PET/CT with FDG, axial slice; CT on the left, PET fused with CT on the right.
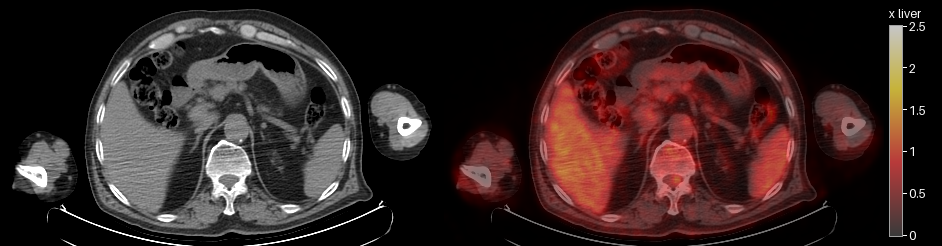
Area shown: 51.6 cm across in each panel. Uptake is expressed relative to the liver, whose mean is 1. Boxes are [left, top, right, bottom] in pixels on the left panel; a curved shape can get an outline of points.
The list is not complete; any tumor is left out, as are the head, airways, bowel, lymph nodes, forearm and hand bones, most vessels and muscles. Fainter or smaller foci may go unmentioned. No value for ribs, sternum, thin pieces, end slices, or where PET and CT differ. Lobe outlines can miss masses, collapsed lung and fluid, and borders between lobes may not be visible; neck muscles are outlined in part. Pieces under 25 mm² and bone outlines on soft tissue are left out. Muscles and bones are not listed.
The slice passes through the abdomen.
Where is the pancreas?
At [201, 82, 245, 97] and [258, 105, 281, 118].
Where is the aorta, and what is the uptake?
At [224, 114, 249, 140]; mean uptake 0.6 times the liver's.
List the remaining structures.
Liver: [101, 82, 184, 211] and [196, 114, 217, 120]; here 1.1 times the whole liver's mean
Right adrenal gland: [191, 132, 202, 150]
Inferior vena cava: [195, 120, 212, 132]
Spleen: [304, 124, 342, 196]; mean uptake 0.8 times the liver's
Stomach: [187, 42, 305, 103]; mean uptake 0.4 times the liver's
Portal and splenic vein: outline 263,116 280,120 291,125 295,129 299,141 293,141 290,131 286,131 277,124 265,119 and [188, 104, 207, 118]